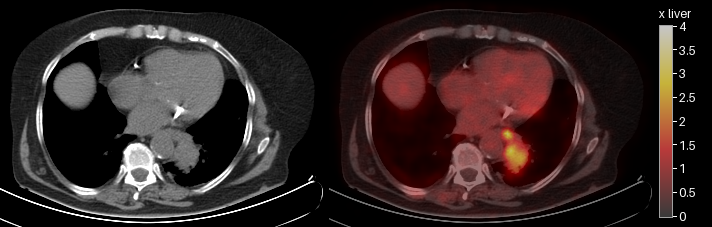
18F-FDG PET/CT, transverse slice; left: CT; right: fused PET/CT.
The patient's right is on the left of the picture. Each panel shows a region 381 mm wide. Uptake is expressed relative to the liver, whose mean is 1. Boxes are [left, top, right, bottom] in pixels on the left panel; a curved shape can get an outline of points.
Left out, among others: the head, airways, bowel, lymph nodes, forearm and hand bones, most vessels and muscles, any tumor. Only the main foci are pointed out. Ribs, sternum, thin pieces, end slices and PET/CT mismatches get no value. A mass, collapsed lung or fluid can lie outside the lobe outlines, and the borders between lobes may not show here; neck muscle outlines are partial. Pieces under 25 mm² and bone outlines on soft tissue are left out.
Level of the lung bases and upper abdomen.
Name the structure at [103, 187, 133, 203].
Right paraspinal muscles, about 0.6 x liver.
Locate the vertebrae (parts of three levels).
At [125, 144, 153, 179] and [125, 178, 155, 189] and [134, 192, 138, 199].
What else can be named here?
Liver: [53, 63, 94, 107]; here 0.9 times the whole liver's mean
Middle lobe of the right lung: outline 90,41 97,45 98,76 87,62 74,60 54,72 48,85 49,76 58,62 72,50
Left atrium: [129, 99, 180, 132]; about 0.8 x liver
Left ribs: [214, 43, 238, 67] and [246, 83, 254, 104] and [243, 120, 251, 146] and [153, 164, 163, 179] and [194, 166, 232, 192]
Lower lobe of the right lung: [43, 86, 129, 186]; about 0.3 x liver
Right ribs: [80, 33, 93, 41] and [42, 57, 57, 83] and [37, 106, 42, 142] and [116, 165, 125, 182] and [73, 186, 97, 194]
Left scapula: [258, 139, 267, 152]
Sternum: [145, 27, 162, 38]
Upper lobe of the left lung: [189, 81, 247, 149]; about 0.3 x liver
Left ventricle: [158, 60, 214, 115]; about 0.9 x liver
Right ventricle: [145, 48, 193, 79]; about 0.8 x liver
Lower lobe of the left lung: [163, 134, 237, 186]; about 0.3 x liver
Left paraspinal muscles: [142, 186, 182, 200]; about 0.4 x liver
Right atrium: [107, 69, 144, 108]; about 0.8 x liver
Heart muscle: outline 200,53 209,54 217,60 222,83 213,107 201,118 189,121 183,116 198,111 212,93 215,83 213,65 206,59 198,59 177,80 167,82 163,79 184,60
Aorta: [152, 132, 175, 158]; about 0.8 x liver
There is a focus of increased uptake in the lower chest or upper abdomen, left of the midline (up to 3.3 x liver), at [174, 130, 182, 138]. Focal uptake in the chest, left of the midline, next to the lower lobe of the left lung, at [176, 142, 199, 173]: up to 3.1 x liver.